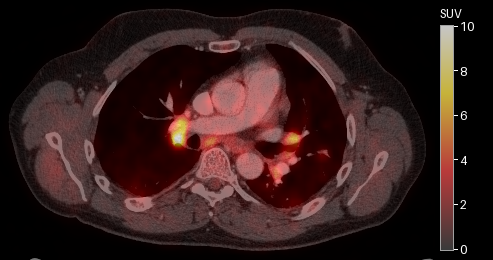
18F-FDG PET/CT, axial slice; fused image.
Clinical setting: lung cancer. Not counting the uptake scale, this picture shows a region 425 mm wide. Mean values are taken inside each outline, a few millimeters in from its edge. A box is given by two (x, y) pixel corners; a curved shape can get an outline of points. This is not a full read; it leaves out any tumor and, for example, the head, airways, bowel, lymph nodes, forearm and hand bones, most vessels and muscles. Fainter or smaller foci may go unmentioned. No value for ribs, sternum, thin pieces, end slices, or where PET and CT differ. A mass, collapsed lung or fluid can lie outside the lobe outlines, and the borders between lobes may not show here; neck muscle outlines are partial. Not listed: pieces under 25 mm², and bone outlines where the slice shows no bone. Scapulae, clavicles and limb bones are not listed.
Chest.
Structures:
Left lower lobe: (247, 172)-(317, 208); SUVmean 1.4
Right lower lobe: (110, 149)-(200, 195); SUVmean 1.3
Left upper lobe: (269, 44)-(346, 191); SUVmean 0.9
Right upper lobe: (95, 46)-(237, 177); SUVmean 0.7
Aorta: (213, 79)-(245, 111) and (236, 153)-(263, 178); SUVmean 1.9
Pulmonary artery: (187, 69)-(280, 134); SUVmean 1.9
Left deep back muscles: (216, 200)-(261, 229); SUVmean 0.8
Right deep back muscles: (164, 195)-(206, 223); SUVmean 0.7
Sternum: (209, 40)-(239, 52)
Vertebrae (parts of two levels): (198, 149)-(232, 180) and (195, 183)-(205, 189) and (221, 186)-(232, 192) and (192, 187)-(231, 206); SUVmean 2.1
Right ribs: (93, 81)-(115, 114) and (84, 139)-(92, 162) and (95, 175)-(109, 192) and (181, 178)-(194, 187) and (124, 198)-(149, 211)
Left ribs: (289, 41)-(334, 88) and (347, 113)-(354, 143) and (338, 161)-(351, 183) and (231, 176)-(260, 206) and (298, 198)-(325, 219)
A focus of increased uptake lies in the right lung field, in or next to the right upper lobe, at (167, 110)-(189, 149); peak above SUV 10, the top of the scale. A focus of increased uptake lies in the chest, left of the midline, next to the left upper lobe and the left lower lobe, at (268, 130)-(301, 182); peak SUV 6.5 in this picture. Focal uptake in the chest, near the midline, next to the pulmonary artery and the spine, at (201, 136)-(244, 152): peak SUV 5.2 in this picture.